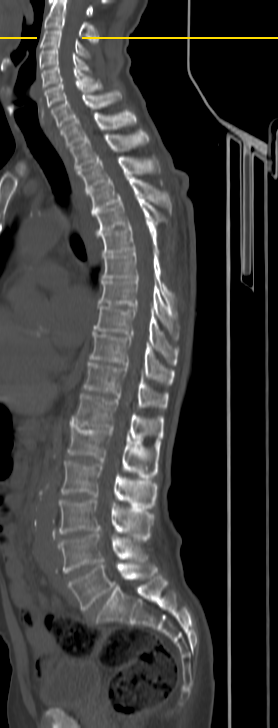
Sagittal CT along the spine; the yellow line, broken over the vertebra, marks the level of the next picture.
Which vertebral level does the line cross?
Level: C3.
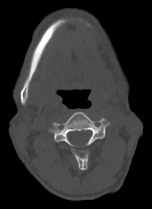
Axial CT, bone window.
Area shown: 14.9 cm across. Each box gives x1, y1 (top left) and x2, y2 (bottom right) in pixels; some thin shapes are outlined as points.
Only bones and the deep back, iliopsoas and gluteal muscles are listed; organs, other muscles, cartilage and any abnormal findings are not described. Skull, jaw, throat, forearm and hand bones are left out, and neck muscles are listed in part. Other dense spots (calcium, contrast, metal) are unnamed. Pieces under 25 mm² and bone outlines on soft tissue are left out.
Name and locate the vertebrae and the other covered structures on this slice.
[{"structure": "part of C2", "location": "x1=72 y1=149 x2=87 y2=169"}, {"structure": "C3 vertebra", "location": "x1=50 y1=112 x2=108 y2=144"}]